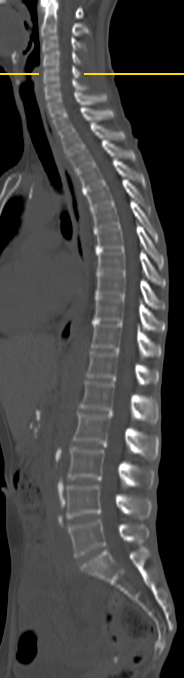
Sagittal CT along the spine; the yellow line, broken over the vertebra, marks the level of the next picture.
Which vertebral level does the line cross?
Level: C5.
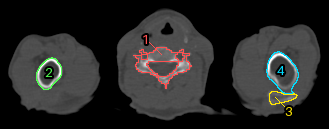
Transverse CT slice, bone window.
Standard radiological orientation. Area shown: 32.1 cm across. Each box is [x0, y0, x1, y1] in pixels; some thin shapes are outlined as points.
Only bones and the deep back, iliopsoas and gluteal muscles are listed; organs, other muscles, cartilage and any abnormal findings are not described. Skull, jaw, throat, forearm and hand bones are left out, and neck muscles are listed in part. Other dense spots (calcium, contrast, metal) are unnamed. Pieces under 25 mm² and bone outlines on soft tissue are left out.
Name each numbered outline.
1: C5 vertebra
2: right humerus
3: left scapula
4: left humerus